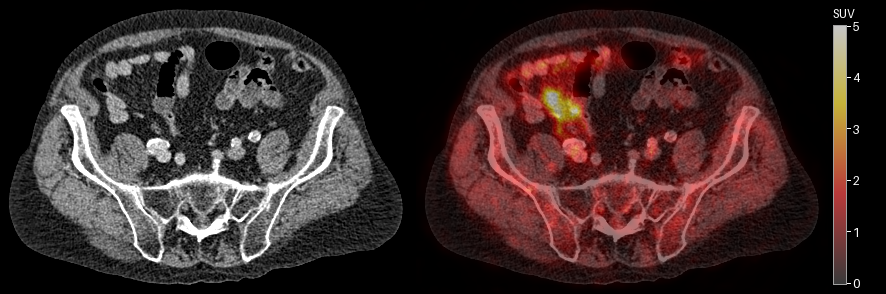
18F-FDG PET/CT, transverse slice; CT on the left, PET fused with CT on the right.
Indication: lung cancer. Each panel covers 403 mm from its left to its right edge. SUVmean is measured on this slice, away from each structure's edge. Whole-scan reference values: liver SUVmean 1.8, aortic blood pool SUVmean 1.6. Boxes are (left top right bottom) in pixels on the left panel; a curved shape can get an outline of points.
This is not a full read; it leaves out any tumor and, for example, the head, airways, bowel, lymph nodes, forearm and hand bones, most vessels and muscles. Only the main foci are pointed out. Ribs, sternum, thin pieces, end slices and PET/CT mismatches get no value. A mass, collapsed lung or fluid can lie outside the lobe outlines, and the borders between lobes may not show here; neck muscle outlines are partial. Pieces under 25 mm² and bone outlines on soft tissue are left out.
Pelvis.
Left iliac artery at (248 130 259 141). The right iliac artery is at (146 139 165 154). Left iliac vein: (228 147 245 158). The right iliac vein is at (156 149 170 161). Left deep back muscles, (208 236 236 265), SUVmean 0.7. Right deep back muscles (165 236 195 266): SUVmean 0.7. Right gluteus maximus, (83 232 135 261), SUVmean 0.8. The left gluteus medius is at outline 353,133 361,141 367,158 367,178 353,200 310,221 289,237 279,237 276,227 291,196 339,168, SUVmean 0.9. The right gluteus medius is at outline 42,145 47,145 48,152 66,175 115,205 129,227 122,237 83,225 51,203 37,180 36,159, SUVmean 0.9. Left gluteus minimus (333 119 349 158): SUVmean 1.0. Right gluteus minimus, outline 59,122 67,129 73,163 93,184 86,183 63,166 56,144 56,125, SUVmean 0.7. Left iliopsoas, (257 109 322 178), SUVmean 0.9. Right iliopsoas (88 127 145 181): SUVmean 0.8. Left ilium, outline 330,105 339,107 342,114 333,125 329,163 287,193 270,227 269,246 256,257 243,260 240,242 246,222 266,200 270,184 286,181 308,163 316,146 320,122, SUVmean 1.2. Right ilium, outline 63,105 78,107 87,133 88,149 96,163 111,178 138,187 139,203 155,219 161,233 164,249 159,261 146,258 134,245 133,229 116,196 77,168 73,158 74,133 62,114, SUVmean 1.3. Sacrum (137 165 267 241): SUVmean 1.0.
Further areas of uptake in the abdomen or pelvis: (130 92 146 117) and (154 108 161 115); highest among them: peak above SUV 5, the top of the scale.